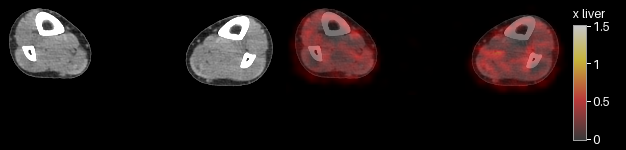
[18F]FDG PET/CT, axial slice; CT on the left, PET fused with CT on the right.
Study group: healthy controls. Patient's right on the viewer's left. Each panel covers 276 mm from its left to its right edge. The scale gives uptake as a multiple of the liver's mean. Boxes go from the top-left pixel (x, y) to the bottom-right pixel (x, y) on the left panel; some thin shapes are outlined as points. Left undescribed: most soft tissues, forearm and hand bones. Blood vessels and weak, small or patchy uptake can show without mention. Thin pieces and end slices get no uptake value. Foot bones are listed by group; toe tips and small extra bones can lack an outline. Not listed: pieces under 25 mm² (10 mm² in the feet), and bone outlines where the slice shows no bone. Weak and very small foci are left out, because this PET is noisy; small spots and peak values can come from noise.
The slice passes through the lower legs.
[{"structure": "left fibula", "location": "(240, 53) to (255, 68)"}, {"structure": "right fibula", "location": "(22, 45) to (35, 61)"}, {"structure": "left tibia", "location": "(219, 16) to (249, 40)", "uptake": "about 0.2 x liver"}, {"structure": "right tibia", "location": "(35, 12) to (63, 35)", "uptake": "about 0.1 x liver"}]